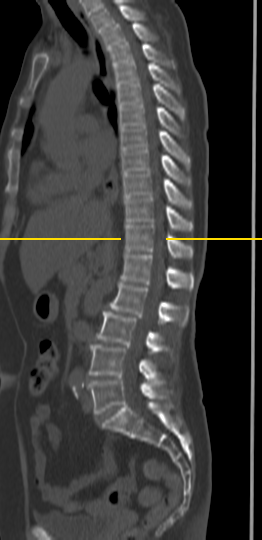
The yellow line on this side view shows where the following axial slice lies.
The line runs through the body of T12.
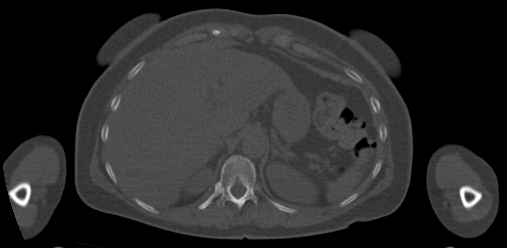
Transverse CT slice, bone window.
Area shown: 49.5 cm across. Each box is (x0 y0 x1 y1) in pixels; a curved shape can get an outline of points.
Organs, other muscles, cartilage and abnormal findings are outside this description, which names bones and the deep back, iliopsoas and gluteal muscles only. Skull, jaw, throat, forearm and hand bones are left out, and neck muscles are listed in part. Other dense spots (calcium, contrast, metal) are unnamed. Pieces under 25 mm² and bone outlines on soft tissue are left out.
[{"structure": "T12 vertebra", "location": "(217 156 257 207)"}, {"structure": "left 7th rib", "location": "(346 70 362 83)"}, {"structure": "left 8th rib", "location": "(371 97 379 112)"}, {"structure": "left 9th rib", "location": "(380 125 385 141)"}, {"structure": "left 10th rib", "location": "(372 162 380 178)"}, {"structure": "left 11th rib", "location": "(340 194 356 206)"}, {"structure": "left 12th rib", "location": "(269 199 294 212)"}, {"structure": "right 7th rib", "location": "(127 62 143 78)"}, {"structure": "right 8th rib", "location": "(111 96 120 110)"}, {"structure": "right 9th rib", "location": "(101 125 108 141)"}, {"structure": "right 10th rib", "location": "(106 164 116 183)"}, {"structure": "right 11th rib", "location": "(135 199 157 212)"}, {"structure": "right 12th rib", "location": "(199 187 219 208)"}, {"structure": "left humerus", "location": "(459 185 481 209)"}, {"structure": "right humerus", "location": "(9 181 31 207)"}, {"structure": "left deep back muscles", "location": "(243 204 300 226)"}, {"structure": "right deep back muscles", "location": "(180 205 236 226)"}]